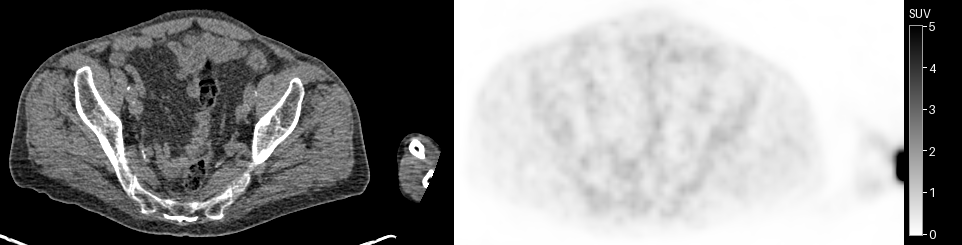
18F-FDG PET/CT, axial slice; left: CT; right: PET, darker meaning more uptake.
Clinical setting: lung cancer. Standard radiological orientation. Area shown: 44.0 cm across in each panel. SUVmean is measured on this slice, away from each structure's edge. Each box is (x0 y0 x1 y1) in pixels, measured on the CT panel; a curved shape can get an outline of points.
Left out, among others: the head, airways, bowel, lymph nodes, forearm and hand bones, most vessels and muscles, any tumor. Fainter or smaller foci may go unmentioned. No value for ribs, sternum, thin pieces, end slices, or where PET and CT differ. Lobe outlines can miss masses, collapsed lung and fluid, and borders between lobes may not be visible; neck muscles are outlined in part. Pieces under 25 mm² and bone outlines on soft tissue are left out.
Pelvis.
Left external iliac artery at (243 81 254 105). Right external iliac artery at (126 84 136 100). Left external iliac vein: (235 101 248 119). Right external iliac vein at (129 98 142 114). Left gluteus maximus outline 308,164 347,164 347,170 322,187 275,197 247,213 231,213 232,204 259,189 275,175: SUVmean 0.5. Right gluteus maximus, outline 34,144 76,158 122,189 134,203 133,213 46,173 32,157, SUVmean 0.4. Left gluteus medius, (274 100 348 168), SUVmean 0.5. Right gluteus medius (27 86 102 160): SUVmean 0.4. Left gluteus minimus, outline 314,91 319,91 325,98 319,117 307,133 280,150 281,141 305,116 309,97, SUVmean 0.4. Right gluteus minimus outline 60,75 68,83 74,110 90,127 96,142 78,131 58,108 54,80: SUVmean 0.4. The left iliopsoas is at (252 63 316 113), SUVmean 0.4. Right iliopsoas (69 55 125 110): SUVmean 0.5. Left ilium (251 78 304 167) and (235 174 248 191): SUVmean 0.9. Right ilium, outline 81,67 90,69 97,93 119,118 123,156 131,175 131,180 125,185 118,179 114,164 97,135 78,113 74,81, SUVmean 0.8. Sacrum outline 134,178 149,194 181,204 205,203 229,188 233,196 219,219 206,216 203,208 197,209 194,220 169,219 164,216 160,203 154,204 154,211 141,211 140,203 129,190: SUVmean 0.9.
A focus of increased uptake lies at the level of the pelvis, 26 cm left of the midline, at (442 151 449 180); peak above SUV 5, the top of the scale.